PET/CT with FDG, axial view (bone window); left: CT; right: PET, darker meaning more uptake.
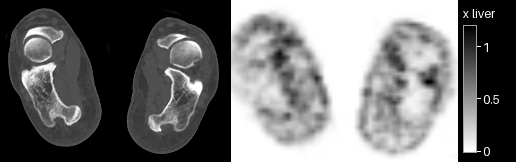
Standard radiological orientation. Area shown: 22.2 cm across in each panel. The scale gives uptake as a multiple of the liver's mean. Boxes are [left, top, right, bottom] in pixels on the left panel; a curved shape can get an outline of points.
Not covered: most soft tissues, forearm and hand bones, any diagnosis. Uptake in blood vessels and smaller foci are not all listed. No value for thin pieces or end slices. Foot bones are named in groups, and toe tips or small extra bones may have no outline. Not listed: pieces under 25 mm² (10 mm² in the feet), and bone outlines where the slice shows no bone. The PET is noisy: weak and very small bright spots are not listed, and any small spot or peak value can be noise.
Ankle or foot level.
Outlined structures:
Left tarsal bones: [148, 32, 203, 131]; about 0.2 x liver
Right tarsal bones: [20, 24, 80, 126]; about 0.3 x liver